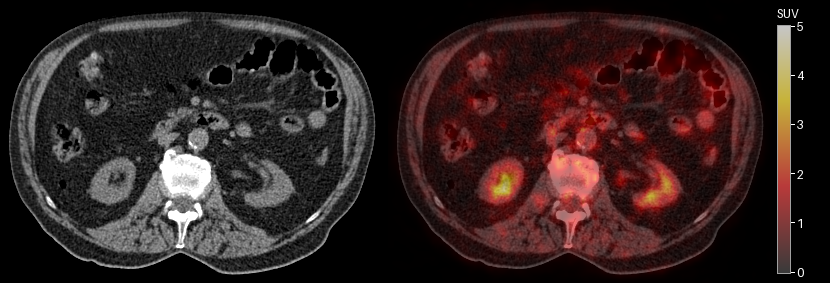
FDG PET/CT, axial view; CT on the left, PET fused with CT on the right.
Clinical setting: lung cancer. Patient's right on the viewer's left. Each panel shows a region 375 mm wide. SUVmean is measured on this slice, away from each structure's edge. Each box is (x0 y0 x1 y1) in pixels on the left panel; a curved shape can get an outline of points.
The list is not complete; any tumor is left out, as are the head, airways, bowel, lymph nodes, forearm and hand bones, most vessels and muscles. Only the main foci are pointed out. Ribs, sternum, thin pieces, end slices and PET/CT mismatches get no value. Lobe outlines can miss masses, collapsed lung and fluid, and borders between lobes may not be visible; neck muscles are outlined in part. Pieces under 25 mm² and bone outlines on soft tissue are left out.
Abdominal level.
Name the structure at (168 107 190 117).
Pancreas.
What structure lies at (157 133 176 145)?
IVC.
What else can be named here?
Right kidney: (90 158 135 203); mean SUV 1.9
Right rib: (46 196 55 206)
Right paraspinal muscles: (97 218 173 251); mean SUV 0.6
Right psoas muscle: (140 175 156 205); mean SUV 1.0
Left psoas muscle: (211 178 222 206)
Left paraspinal muscles: (190 218 266 255); mean SUV 0.7
Aorta: (188 127 209 149); mean SUV 1.4
Vertebrae (parts of two levels): (160 150 209 194) and (163 201 170 214) and (194 203 201 215) and (168 210 196 247); mean SUV 1.8
Left kidney: (243 159 293 206); mean SUV 2.2
Left rib: (307 210 319 222)
Increased uptake in or close to the right kidney lies at (114 183 117 191); SUV up to 4.3 here.